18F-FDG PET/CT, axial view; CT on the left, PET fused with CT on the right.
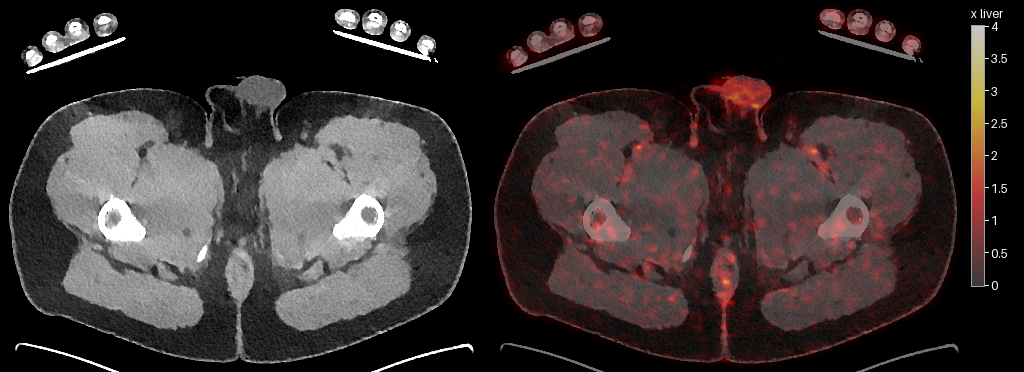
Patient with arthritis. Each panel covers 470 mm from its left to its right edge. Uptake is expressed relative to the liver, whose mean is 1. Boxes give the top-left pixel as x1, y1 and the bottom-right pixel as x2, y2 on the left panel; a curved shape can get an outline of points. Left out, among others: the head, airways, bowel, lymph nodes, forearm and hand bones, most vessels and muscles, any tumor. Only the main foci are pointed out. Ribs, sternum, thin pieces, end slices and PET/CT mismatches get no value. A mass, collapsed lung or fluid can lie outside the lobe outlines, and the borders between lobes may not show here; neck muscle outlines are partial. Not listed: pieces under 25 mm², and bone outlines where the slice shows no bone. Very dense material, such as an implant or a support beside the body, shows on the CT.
Upper thighs.
Left gluteus maximus, x1=282 y1=245 x2=406 y2=327, about 0.3 x liver. Right gluteus maximus, x1=74 y1=249 x2=198 y2=325, about 0.3 x liver. Left femur x1=334 y1=193 x2=385 y2=238: about 0.5 x liver. The right femur is at x1=97 y1=196 x2=144 y2=241, about 0.5 x liver.